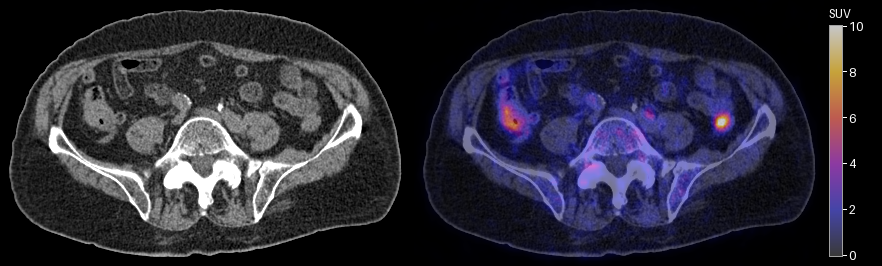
18F-FDG PET/CT, axial view; left: CT; right: fused PET/CT.
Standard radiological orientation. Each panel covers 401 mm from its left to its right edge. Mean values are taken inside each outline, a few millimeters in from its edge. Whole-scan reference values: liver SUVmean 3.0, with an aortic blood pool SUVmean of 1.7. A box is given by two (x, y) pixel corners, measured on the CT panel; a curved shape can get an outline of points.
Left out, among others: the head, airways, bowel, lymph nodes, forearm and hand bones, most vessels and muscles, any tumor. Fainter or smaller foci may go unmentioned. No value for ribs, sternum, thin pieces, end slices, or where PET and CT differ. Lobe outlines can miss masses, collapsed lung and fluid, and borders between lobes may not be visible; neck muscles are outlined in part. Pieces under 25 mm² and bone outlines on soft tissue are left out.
Pelvic level.
[{"structure": "left iliac artery", "location": "(219, 106)-(244, 131)"}, {"structure": "right iliac artery", "location": "(172, 93)-(190, 111)", "uptake": "SUVmean about 2.1, below the liver"}, {"structure": "left iliac vein", "location": "(197, 109)-(222, 122) and (228, 124)-(236, 131)"}, {"structure": "right common iliac vein", "location": "(171, 112)-(184, 125)"}, {"structure": "left deep back muscles", "location": "(212, 190)-(250, 225)", "uptake": "SUVmean about 1.1"}, {"structure": "right deep back muscles", "location": "(154, 187)-(196, 228)", "uptake": "SUVmean about 1.0"}, {"structure": "left gluteus medius", "location": "outline (348, 138) (353, 140) (352, 154) (341, 169) (285, 194) (279, 191) (280, 184) (289, 175) (318, 160)", "uptake": "SUVmean about 0.9"}, {"structure": "right gluteus medius", "location": "outline (60, 157) (70, 158) (118, 184) (124, 197) (117, 199) (98, 186) (75, 179) (60, 165)", "uptake": "SUVmean about 0.8"}, {"structure": "left psoas", "location": "(243, 112)-(276, 148)", "uptake": "SUVmean about 1.2"}, {"structure": "left iliacus", "location": "outline (336, 120) (338, 123) (335, 131) (308, 156) (295, 160) (273, 159) (282, 150) (307, 149) (312, 146)", "uptake": "SUVmean about 1.0"}, {"structure": "right psoas", "location": "(128, 118)-(164, 149)", "uptake": "SUVmean about 1.0"}, {"structure": "left ilium", "location": "outline (349, 103) (355, 106) (361, 117) (358, 136) (348, 137) (285, 174) (256, 222) (252, 197) (263, 163) (296, 164) (312, 158) (333, 137)", "uptake": "SUVmean about 1.7"}, {"structure": "right ilium", "location": "outline (52, 126) (61, 127) (71, 146) (91, 163) (136, 173) (150, 200) (147, 220) (115, 180) (89, 168) (70, 154) (52, 151) (48, 143)", "uptake": "SUVmean about 1.4"}, {"structure": "sacrum", "location": "(246, 160)-(261, 176)"}, {"structure": "vertebra", "location": "(156, 118)-(247, 166) and outline (183, 163) (187, 163) (203, 180) (211, 176) (217, 163) (222, 163) (233, 177) (233, 186) (225, 179) (217, 180) (210, 192) (213, 202) (202, 206) (195, 183) (186, 180) (175, 188) (166, 186) (185, 168)", "uptake": "SUVmean about 2.2"}]
Further areas of uptake in the abdomen or pelvis: (89, 106)-(106, 130) and (301, 114)-(315, 129); highest among them: peak over SUV 10, where the scale ends.